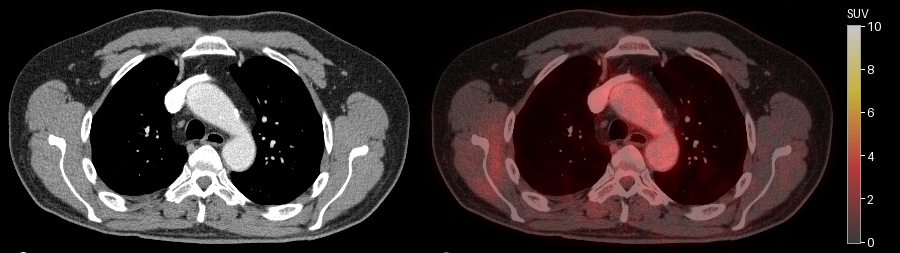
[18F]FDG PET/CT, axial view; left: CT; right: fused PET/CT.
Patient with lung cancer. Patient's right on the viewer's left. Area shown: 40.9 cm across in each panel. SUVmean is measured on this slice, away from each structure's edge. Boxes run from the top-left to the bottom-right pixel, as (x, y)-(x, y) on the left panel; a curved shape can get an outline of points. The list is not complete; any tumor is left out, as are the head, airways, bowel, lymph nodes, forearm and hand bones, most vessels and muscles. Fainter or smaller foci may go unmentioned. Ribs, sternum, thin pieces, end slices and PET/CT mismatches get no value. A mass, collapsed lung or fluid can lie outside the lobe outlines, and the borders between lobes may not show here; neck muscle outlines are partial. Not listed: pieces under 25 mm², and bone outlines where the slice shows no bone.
Chest.
| Structure | Location | Uptake |
|---|---|---|
| lower lobe of the left lung | (231, 172)-(301, 205) | mean SUV 0.8 |
| upper lobe of the left lung | (231, 58)-(322, 192) | mean SUV 0.7 |
| upper lobe of the right lung | (91, 58)-(187, 195) | mean SUV 0.7 |
| aorta | (188, 84)-(255, 171) | mean SUV 2.8 |
| left paraspinal muscles | (208, 198)-(236, 223) | mean SUV 1.1 |
| right paraspinal muscles | (163, 198)-(196, 220) | mean SUV 1.4 |
| left scapula | outline (361, 146) (366, 146) (367, 151) (353, 159) (351, 173) (343, 190) (325, 209) (321, 224) (316, 228) (311, 228) (318, 220) (322, 209) (347, 179) (351, 151) | - |
| right scapula | outline (51, 135) (64, 140) (65, 149) (62, 160) (64, 174) (76, 193) (90, 206) (98, 220) (89, 218) (86, 206) (66, 182) (60, 168) (61, 150) (49, 142) | - |
| sternum | (183, 35)-(233, 56) | - |
| vertebrae (parts of two levels) | (189, 145)-(221, 168) and outline (196, 170) (213, 173) (218, 183) (232, 193) (235, 203) (229, 205) (215, 192) (204, 197) (188, 194) (178, 201) (168, 200) (171, 193) (187, 182) and (197, 204)-(204, 221) | mean SUV 1.7 |
| right ribs | (112, 55)-(144, 83) and (82, 112)-(91, 140) and (83, 159)-(95, 183) and (165, 167)-(189, 198) and (100, 193)-(125, 211) | - |
| left ribs | (263, 49)-(296, 72) and (323, 115)-(332, 151) and (219, 170)-(247, 204) and (313, 173)-(327, 195) and (263, 204)-(301, 220) | - |